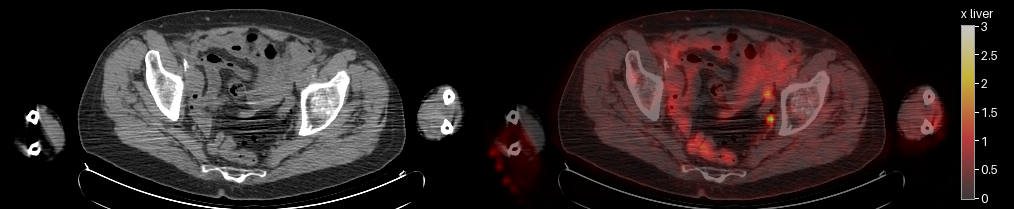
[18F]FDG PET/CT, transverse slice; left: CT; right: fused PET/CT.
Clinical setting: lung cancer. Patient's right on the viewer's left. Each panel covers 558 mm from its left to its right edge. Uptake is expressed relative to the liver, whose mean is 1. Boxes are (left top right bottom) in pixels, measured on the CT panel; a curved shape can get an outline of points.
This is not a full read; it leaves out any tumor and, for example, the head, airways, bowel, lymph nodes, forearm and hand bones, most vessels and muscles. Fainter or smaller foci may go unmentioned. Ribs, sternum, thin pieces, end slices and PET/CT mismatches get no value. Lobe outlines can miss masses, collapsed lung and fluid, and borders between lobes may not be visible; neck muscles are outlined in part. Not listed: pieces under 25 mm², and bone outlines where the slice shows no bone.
Pelvic level.
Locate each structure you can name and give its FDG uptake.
The left external iliac artery is at (307 65 317 74). Right external iliac artery: (184 57 190 70). Left external iliac vein at (297 71 309 89). Right external iliac vein at (187 68 195 91). The left gluteus maximus is at outline 376,129 378,136 373,147 354,159 289,178 273,179 271,176 286,162 316,146 337,143, about 0.3 x liver. Right gluteus maximus outline 107,105 134,117 167,138 192,158 199,174 190,174 122,139 108,115: about 0.2 x liver. Left gluteus medius, outline 365,71 375,74 384,89 378,127 328,138 330,134 352,123 361,113 364,89 360,74, about 0.3 x liver. The right gluteus medius is at (103 48 138 113), about 0.2 x liver. Left gluteus minimus outline 354,70 359,74 359,103 347,120 326,131 351,93: about 0.4 x liver. Right gluteus minimus, outline 137,44 143,51 140,61 142,81 157,111 144,103 131,80 128,61, about 0.3 x liver. Left iliopsoas muscle, (315 53 348 81), about 0.3 x liver. The right iliopsoas muscle is at (149 35 181 75), about 0.2 x liver. Left iliac bone and acetabulum (300 71 348 134): about 0.3 x liver. Right iliac bone (145 51 182 120): about 0.3 x liver. The sacrum is at (202 165 265 182).
There is also increased uptake at (288 116 292 120) (up to 2.8 x liver).